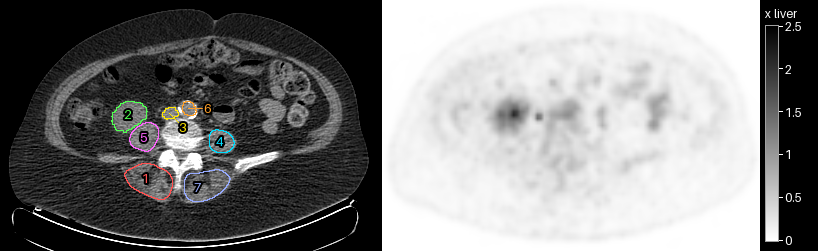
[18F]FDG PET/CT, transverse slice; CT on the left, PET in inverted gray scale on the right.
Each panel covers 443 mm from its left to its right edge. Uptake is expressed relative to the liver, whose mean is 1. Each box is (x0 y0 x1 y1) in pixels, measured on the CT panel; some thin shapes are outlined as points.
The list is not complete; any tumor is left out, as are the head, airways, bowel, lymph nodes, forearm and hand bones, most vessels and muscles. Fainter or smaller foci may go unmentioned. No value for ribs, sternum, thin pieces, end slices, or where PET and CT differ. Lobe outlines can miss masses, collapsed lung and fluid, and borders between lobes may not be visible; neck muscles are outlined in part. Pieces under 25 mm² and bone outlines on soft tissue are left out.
Level of the iliac crests.
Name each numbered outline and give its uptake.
1: right deep back muscles, mean uptake 0.3 times the liver's
2: right kidney, mean uptake 1.4 times the liver's
3: inferior vena cava
4: left psoas, mean uptake 0.3 times the liver's
5: right psoas, mean uptake 0.4 times the liver's
6: aorta
7: left deep back muscles, mean uptake 0.2 times the liver's
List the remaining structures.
Left ilium: (235 152 278 171)
Vertebrae (parts of two levels): (162 119 202 149) and (158 150 172 166) and (188 153 201 167) and outline 169,155 174,157 179,166 188,158 192,158 197,166 181,174 178,188 175,187 176,172 170,166 163,166 165,158